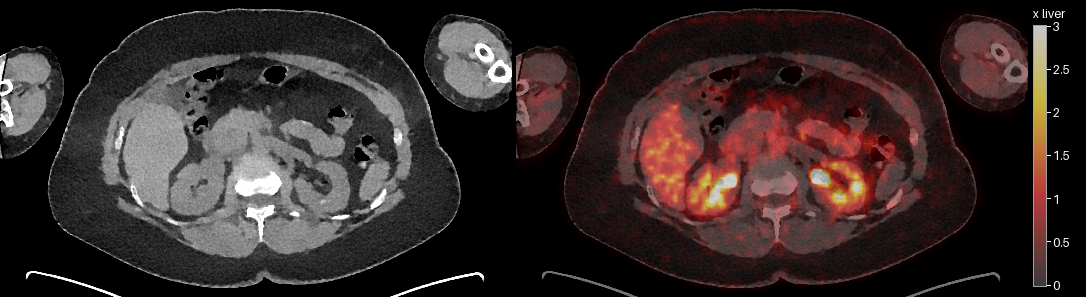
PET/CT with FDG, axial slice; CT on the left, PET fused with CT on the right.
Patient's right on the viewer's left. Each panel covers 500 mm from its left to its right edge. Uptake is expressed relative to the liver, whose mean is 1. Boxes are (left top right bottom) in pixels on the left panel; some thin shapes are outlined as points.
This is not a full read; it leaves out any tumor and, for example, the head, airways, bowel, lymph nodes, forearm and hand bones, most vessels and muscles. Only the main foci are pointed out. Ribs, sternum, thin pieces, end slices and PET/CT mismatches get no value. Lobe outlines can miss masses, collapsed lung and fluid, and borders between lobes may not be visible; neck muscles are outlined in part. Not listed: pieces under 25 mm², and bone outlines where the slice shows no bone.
Abdomen.
Gallbladder: (166 85 182 105). The left kidney is at (296 161 350 211). The right kidney is at (170 163 223 214). Liver (123 101 186 209): mean uptake on this slice 1.1 times the whole liver's mean. Pancreas (215 109 257 131): mean uptake 0.5 times the liver's. Spleen: (361 160 389 197). Stomach, (261 65 291 84), mean uptake 0.1 times the liver's. The aorta is at (253 135 271 153), mean uptake 1.0 times the liver's. Inferior vena cava, (219 134 246 153), mean uptake 0.6 times the liver's. The left deep back muscles are at (266 216 330 251), mean uptake 0.2 times the liver's. Right deep back muscles, (188 219 256 254), mean uptake 0.2 times the liver's. The left psoas is at (283 176 288 197). The right psoas is at (226 184 236 205). Vertebra at (236 180 278 196) and outline 269,206 272,207 272,213 263,220 263,240 259,242 258,221 247,216 247,210 261,210. The right ribs are at (115 139 120 146) and (131 185 142 205) and (167 218 180 225). Left ribs: (394 133 400 144) and (371 190 385 208) and (332 215 348 218).
Increased uptake in or close to the left kidney lies at (294 169 313 185), (317 190 329 202) and (335 181 346 194); highest among them: peak above 3 times the liver's mean, the top of the scale. On PET there is increased uptake at (186 181 191 186) and (190 173 220 206), in or next to the right kidney (highest among them: peak above 3 times the liver's mean, the top of the scale).